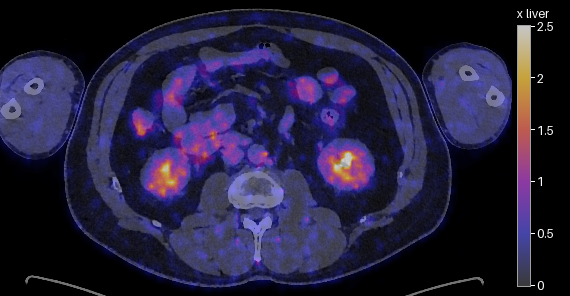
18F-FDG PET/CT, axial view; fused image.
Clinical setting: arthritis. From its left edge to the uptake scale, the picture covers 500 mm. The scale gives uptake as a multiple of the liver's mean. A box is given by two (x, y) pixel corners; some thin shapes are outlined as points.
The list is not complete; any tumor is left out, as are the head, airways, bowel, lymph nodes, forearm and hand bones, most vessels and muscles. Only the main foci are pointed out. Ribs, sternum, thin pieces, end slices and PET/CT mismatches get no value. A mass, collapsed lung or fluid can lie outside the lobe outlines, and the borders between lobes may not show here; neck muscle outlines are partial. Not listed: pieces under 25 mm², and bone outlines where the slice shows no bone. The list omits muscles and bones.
The slice passes through the abdomen.
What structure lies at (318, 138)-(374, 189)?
Left kidney, mean uptake 1.2 times the liver's.
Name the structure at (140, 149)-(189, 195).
Right kidney, mean uptake 1.2 times the liver's.
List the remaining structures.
Aorta: (247, 144)-(266, 163); mean uptake 0.7 times the liver's
Inferior vena cava: (222, 147)-(243, 165); mean uptake 0.9 times the liver's
Increased uptake in or close to the left kidney lies at (334, 152)-(353, 171); peak above 2.5 times the liver's mean, the top of the scale. Increased uptake in or close to the right kidney lies at (162, 164)-(168, 174); peak uptake 2.4 times the liver's mean.